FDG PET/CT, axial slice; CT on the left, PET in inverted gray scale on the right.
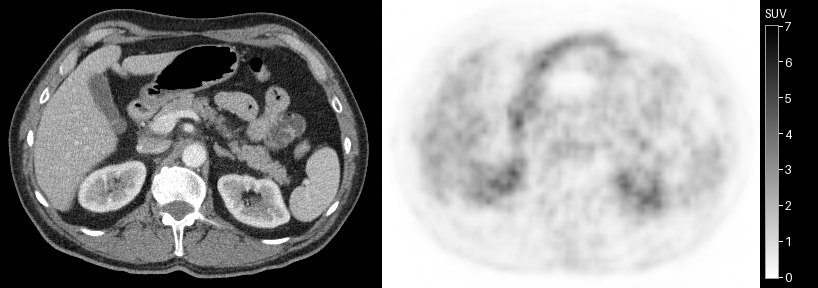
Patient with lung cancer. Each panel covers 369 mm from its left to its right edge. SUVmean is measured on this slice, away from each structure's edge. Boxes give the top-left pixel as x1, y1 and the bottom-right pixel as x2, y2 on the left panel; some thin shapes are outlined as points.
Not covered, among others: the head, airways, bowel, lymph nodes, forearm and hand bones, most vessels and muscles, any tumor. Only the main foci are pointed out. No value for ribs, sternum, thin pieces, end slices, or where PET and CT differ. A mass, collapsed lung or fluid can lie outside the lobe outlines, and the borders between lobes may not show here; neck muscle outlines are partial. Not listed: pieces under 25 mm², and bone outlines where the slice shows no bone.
The slice passes through the abdomen.
[{"structure": "left adrenal gland", "location": "x1=213 y1=143 x2=233 y2=159"}, {"structure": "gallbladder", "location": "x1=89 y1=74 x2=124 y2=130", "uptake": "SUVmean about 1.1"}, {"structure": "left kidney", "location": "x1=217 y1=174 x2=289 y2=227", "uptake": "SUVmean about 2.1"}, {"structure": "right kidney", "location": "x1=79 y1=160 x2=145 y2=212", "uptake": "SUVmean about 2.7"}, {"structure": "liver", "location": "outline 108,45 121,48 119,65 126,57 179,51 172,61 150,75 128,75 125,78 108,68 88,79 93,101 107,117 118,137 118,145 113,153 85,174 76,189 72,207 59,210 53,207 37,184 34,167 37,129 46,103 63,80 91,52", "uptake": "SUVmean about 1.8"}, {"structure": "pancreas", "location": "outline 185,94 205,97 210,107 229,122 239,139 250,145 264,146 270,158 286,168 289,181 280,184 264,171 237,158 216,126 192,108 154,119 165,103", "uptake": "SUVmean about 1.4"}, {"structure": "spleen", "location": "x1=290 y1=146 x2=339 y2=221", "uptake": "SUVmean about 1.4"}, {"structure": "stomach", "location": "x1=140 y1=45 x2=239 y2=104", "uptake": "SUVmean about 1.1; within 1 cm of its outline or inside it: peak SUV 4.2 in this picture"}, {"structure": "aorta", "location": "x1=182 y1=145 x2=205 y2=167", "uptake": "SUVmean about 1.5"}, {"structure": "inferior vena cava", "location": "x1=137 y1=139 x2=170 y2=153", "uptake": "SUVmean about 1.1"}, {"structure": "portal and splenic vein", "location": "x1=150 y1=109 x2=199 y2=133", "uptake": "SUVmean about 1.6"}, {"structure": "left deep back muscles", "location": "x1=185 y1=228 x2=261 y2=264", "uptake": "SUVmean about 0.7"}, {"structure": "right deep back muscles", "location": "x1=99 y1=226 x2=172 y2=258", "uptake": "SUVmean about 0.5"}, {"structure": "right psoas", "location": "x1=146 y1=194 x2=150 y2=202"}, {"structure": "vertebra", "location": "outline 174,166 189,169 202,180 204,196 198,212 216,223 200,221 199,218 192,224 183,225 181,255 176,255 173,226 165,224 162,217 169,214 179,222 196,208 184,199 160,204 153,193 156,176 163,168", "uptake": "SUVmean about 0.8"}, {"structure": "right ribs", "location": "x1=40 y1=89 x2=48 y2=102 and x1=28 y1=131 x2=32 y2=145 and x1=36 y1=192 x2=47 y2=205 and x1=83 y1=229 x2=102 y2=235"}, {"structure": "left ribs", "location": "x1=333 y1=97 x2=341 y2=111 and x1=345 y1=139 x2=350 y2=153 and x1=327 y1=203 x2=336 y2=215 and x1=262 y1=239 x2=287 y2=244"}]
Increased uptake in or close to the right kidney lies at x1=128 y1=170 x2=134 y2=176; peak SUV 4.7 in this picture.